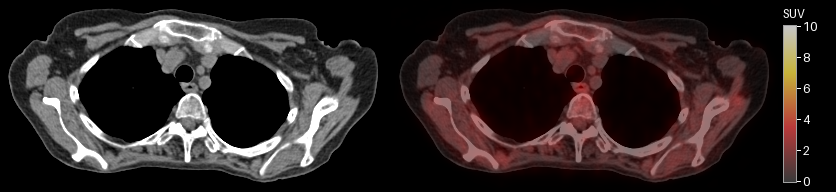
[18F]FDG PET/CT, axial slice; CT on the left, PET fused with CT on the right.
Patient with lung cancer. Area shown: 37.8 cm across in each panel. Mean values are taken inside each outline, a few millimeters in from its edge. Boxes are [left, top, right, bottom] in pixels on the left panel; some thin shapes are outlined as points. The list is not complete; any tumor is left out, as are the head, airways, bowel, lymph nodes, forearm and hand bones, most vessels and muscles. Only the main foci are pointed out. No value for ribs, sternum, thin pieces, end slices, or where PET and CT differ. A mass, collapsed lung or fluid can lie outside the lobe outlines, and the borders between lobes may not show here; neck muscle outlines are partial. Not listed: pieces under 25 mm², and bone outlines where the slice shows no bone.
Chest.
Left upper lobe, [202, 55, 287, 147], SUVmean about 0.3. Right upper lobe [79, 48, 183, 141]: SUVmean about 0.4. Left deep back muscles, [193, 142, 215, 161], SUVmean about 0.9. The right deep back muscles are at [153, 138, 181, 157], SUVmean about 1.1. Left clavicle: [203, 41, 212, 50]. Right clavicle at [159, 35, 169, 41]. Left scapula, outline 324,97 334,97 337,106 319,121 309,149 311,161 302,165 305,148 300,143 292,143 276,153 261,175 261,167 281,145 306,131 314,107, SUVmean about 1.2. Right scapula at outline 45,97 58,99 60,117 65,128 86,148 97,153 105,161 105,167 90,155 79,160 73,157 77,145 63,128 57,110 43,101. Sternum at [158, 20, 215, 41]. Vertebrae (parts of two levels) [176, 94, 205, 119] and [157, 123, 182, 144] and [194, 126, 205, 135] and [172, 130, 199, 161] and [205, 139, 216, 152]: SUVmean about 2.1. Right ribs: [125, 35, 141, 47] and [81, 57, 98, 73] and [70, 86, 78, 102] and outline 81,115 92,121 93,124 103,132 103,136 108,142 125,146 140,142 144,138 164,128 172,121 172,123 150,144 119,147 118,145 111,144 96,136 87,127. Left ribs: [234, 48, 252, 59] and [278, 71, 292, 91] and [287, 109, 295, 122] and outline 205,120 208,120 211,129 221,140 234,148 252,148 274,137 280,139 269,150 253,156 224,151 219,149 209,135.